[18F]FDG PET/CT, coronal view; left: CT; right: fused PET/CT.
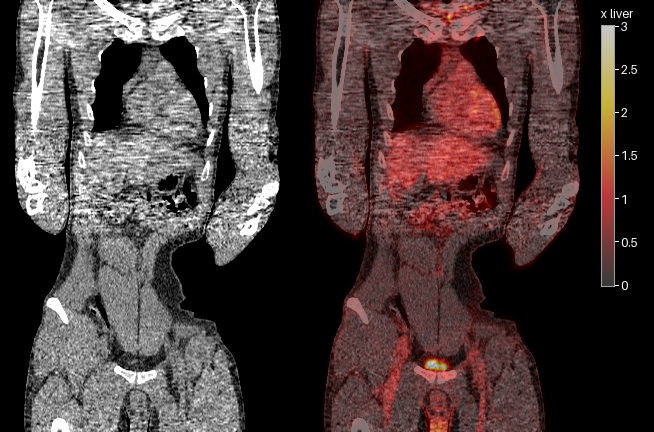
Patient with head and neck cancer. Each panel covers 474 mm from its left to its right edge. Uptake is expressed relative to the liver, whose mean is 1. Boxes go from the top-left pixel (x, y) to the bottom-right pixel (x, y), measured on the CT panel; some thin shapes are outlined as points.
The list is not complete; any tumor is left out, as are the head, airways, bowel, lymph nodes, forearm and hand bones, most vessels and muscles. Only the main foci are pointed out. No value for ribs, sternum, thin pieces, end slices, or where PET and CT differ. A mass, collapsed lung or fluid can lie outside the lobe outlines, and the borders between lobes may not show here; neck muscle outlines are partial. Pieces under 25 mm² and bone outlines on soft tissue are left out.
The plane lies in the front part of the trunk.
[{"structure": "gallbladder", "location": "(96, 189) to (102, 195)"}, {"structure": "liver", "location": "(88, 141) to (186, 200) and (101, 139) to (105, 140)", "uptake": "here 0.9 times the whole liver's mean"}, {"structure": "right middle lobe", "location": "(94, 81) to (123, 129)", "uptake": "mean uptake 0.2 times the liver's"}, {"structure": "left upper lobe", "location": "outline (173, 40) (183, 40) (193, 53) (194, 71) (202, 81) (203, 102) (207, 105) (205, 121) (203, 122) (192, 95) (179, 80) (175, 70) (159, 55) (159, 48) (164, 47)", "uptake": "mean uptake 0.2 times the liver's"}, {"structure": "right upper lobe", "location": "(99, 42) to (141, 82)", "uptake": "mean uptake 0.2 times the liver's"}, {"structure": "stomach", "location": "(151, 174) to (177, 194)", "uptake": "mean uptake 0.4 times the liver's"}, {"structure": "myocardium", "location": "(168, 85) to (199, 134)", "uptake": "mean uptake 1.1 times the liver's"}, {"structure": "right atrium", "location": "(123, 78) to (134, 91)"}, {"structure": "left ventricle", "location": "(177, 95) to (195, 131)", "uptake": "mean uptake 0.9 times the liver's"}, {"structure": "right ventricle", "location": "(128, 69) to (183, 138)", "uptake": "mean uptake 0.8 times the liver's"}, {"structure": "left external iliac or femoral artery", "location": "(173, 350) to (185, 375)"}, {"structure": "right external iliac or femoral artery", "location": "(98, 335) to (105, 348)"}, {"structure": "left external iliac or femoral vein", "location": "(170, 357) to (177, 375)"}, {"structure": "right external iliac or femoral vein", "location": "(99, 344) to (107, 367)"}, {"structure": "pulmonary artery", "location": "(157, 62) to (172, 72)"}, {"structure": "right gluteus medius", "location": "(36, 324) to (48, 358)", "uptake": "mean uptake 0.3 times the liver's"}, {"structure": "right gluteus minimus", "location": "(51, 313) to (61, 336)"}, {"structure": "left iliopsoas", "location": "(186, 331) to (206, 377)", "uptake": "mean uptake 0.2 times the liver's"}, {"structure": "right iliopsoas", "location": "(66, 310) to (97, 386)", "uptake": "mean uptake 0.3 times the liver's"}, {"structure": "left pubic bone", "location": "(137, 370) to (155, 383)", "uptake": "mean uptake 0.8 times the liver's"}, {"structure": "right ilium", "location": "(46, 297) to (67, 323)", "uptake": "mean uptake 0.5 times the liver's"}, {"structure": "right pubic bone", "location": "(114, 366) to (134, 383)", "uptake": "mean uptake 0.8 times the liver's"}, {"structure": "left clavicle", "location": "(153, 12) to (178, 31)", "uptake": "mean uptake 0.5 times the liver's"}, {"structure": "right clavicle", "location": "outline (94, 0) (105, 0) (119, 12) (137, 18) (138, 27) (134, 30) (129, 30) (125, 25) (107, 14)", "uptake": "mean uptake 0.4 times the liver's"}, {"structure": "right femur", "location": "(51, 417) to (69, 431)", "uptake": "mean uptake 0.2 times the liver's"}, {"structure": "left humerus", "location": "(231, 0) to (261, 93) and (261, 182) to (277, 198)", "uptake": "mean uptake 0.2 times the liver's"}, {"structure": "right humerus", "location": "(31, 0) to (52, 134) and (17, 148) to (45, 192)", "uptake": "mean uptake 0.1 times the liver's"}, {"structure": "sternum", "location": "(129, 26) to (141, 40) and (150, 25) to (162, 39)"}, {"structure": "right ribs", "location": "(98, 51) to (101, 58) and (91, 81) to (94, 90) and (87, 104) to (91, 118) and (84, 132) to (90, 143) and (78, 152) to (83, 166) and (79, 185) to (83, 191)"}, {"structure": "left ribs", "location": "(178, 26) to (183, 34) and (195, 47) to (198, 56) and (204, 79) to (206, 87) and (209, 104) to (211, 113) and (208, 132) to (213, 144) and (203, 163) to (208, 175)"}]
There is increased uptake at (125, 360) to (145, 369) (peak over 3 x liver, where the scale ends).